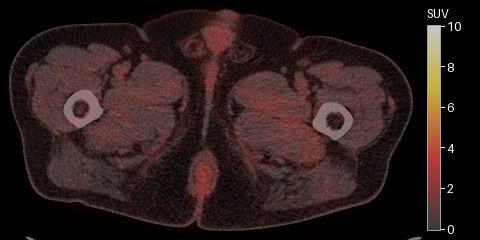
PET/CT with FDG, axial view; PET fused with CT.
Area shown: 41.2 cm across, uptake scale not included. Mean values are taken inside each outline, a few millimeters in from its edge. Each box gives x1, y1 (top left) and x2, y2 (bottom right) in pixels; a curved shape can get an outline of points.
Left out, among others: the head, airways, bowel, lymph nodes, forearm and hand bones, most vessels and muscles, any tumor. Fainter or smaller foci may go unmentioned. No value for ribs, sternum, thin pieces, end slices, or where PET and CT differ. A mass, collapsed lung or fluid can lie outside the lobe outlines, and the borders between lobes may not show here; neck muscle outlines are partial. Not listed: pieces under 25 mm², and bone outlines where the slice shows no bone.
Upper thighs.
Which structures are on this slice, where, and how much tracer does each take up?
Anatomy and uptake:
- Left gluteus maximus: x1=272 y1=158 x2=352 y2=205; SUVmean 0.7
- Right gluteus maximus: x1=52 y1=146 x2=121 y2=193; SUVmean 0.5
- Left femur: x1=312 y1=102 x2=352 y2=139; SUVmean 0.6
- Right femur: x1=63 y1=90 x2=103 y2=127; SUVmean 0.8